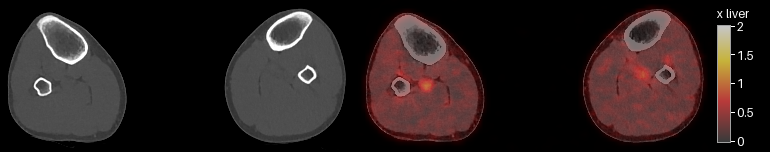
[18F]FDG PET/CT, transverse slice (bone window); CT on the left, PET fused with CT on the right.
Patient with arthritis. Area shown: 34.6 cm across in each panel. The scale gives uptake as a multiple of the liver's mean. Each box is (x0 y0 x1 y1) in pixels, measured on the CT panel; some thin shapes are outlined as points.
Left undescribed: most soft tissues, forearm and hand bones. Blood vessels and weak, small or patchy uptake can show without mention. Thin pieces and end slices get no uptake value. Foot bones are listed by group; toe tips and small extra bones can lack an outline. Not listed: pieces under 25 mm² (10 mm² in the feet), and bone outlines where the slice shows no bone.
Lower legs.
Left fibula (298 65 317 83): mean uptake 0.1 times the liver's. Right fibula (33 77 51 95): mean uptake 0.1 times the liver's. The left tibia is at (265 10 312 50), mean uptake 0.1 times the liver's. Right tibia, (36 14 88 64), mean uptake 0.1 times the liver's.